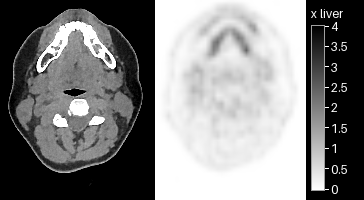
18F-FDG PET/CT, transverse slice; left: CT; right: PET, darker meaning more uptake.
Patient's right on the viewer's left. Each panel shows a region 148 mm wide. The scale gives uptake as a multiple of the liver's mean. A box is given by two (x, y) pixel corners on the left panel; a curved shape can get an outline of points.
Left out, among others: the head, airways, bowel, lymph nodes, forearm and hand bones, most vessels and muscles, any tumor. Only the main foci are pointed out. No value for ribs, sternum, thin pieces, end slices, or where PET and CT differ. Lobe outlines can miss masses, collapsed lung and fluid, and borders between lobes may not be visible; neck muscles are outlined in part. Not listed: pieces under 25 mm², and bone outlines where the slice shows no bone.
Level of the middle cervical spine.
[{"structure": "cervical vertebrae (parts of two levels)", "location": "(70, 100)-(86, 106) and (66, 107)-(74, 116) and (53, 115)-(63, 125) and (95, 115)-(103, 120)"}]
A focus of increased uptake lies at the level of the middle of the neck, over 4 cm in front of the spine, near the midline, at (76, 29)-(94, 54); peak uptake 2.4 times the liver's mean. A focus of increased uptake lies at the level of the middle of the neck, over 4 cm in front of the spine, at (55, 31)-(71, 54); peak uptake 2.2 times the liver's mean.